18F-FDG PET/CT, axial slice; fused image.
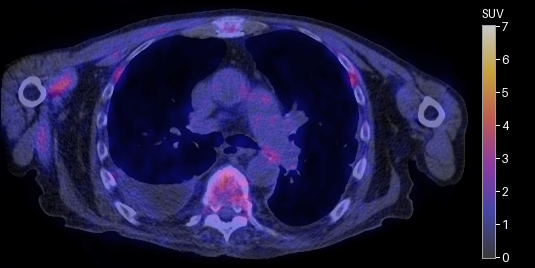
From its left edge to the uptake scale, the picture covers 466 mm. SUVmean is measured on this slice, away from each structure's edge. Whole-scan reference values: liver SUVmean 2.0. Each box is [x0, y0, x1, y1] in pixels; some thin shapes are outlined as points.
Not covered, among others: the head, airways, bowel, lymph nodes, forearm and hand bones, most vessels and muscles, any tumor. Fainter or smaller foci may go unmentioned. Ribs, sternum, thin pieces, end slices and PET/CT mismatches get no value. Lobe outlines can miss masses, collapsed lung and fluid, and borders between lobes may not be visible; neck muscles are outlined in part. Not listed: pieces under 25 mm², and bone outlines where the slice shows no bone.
Thoracic level.
Structures:
- Left lower lobe: [268, 155, 350, 224]; SUVmean about 0.4, well below the liver
- Right lower lobe: [180, 149, 214, 178]
- Left upper lobe: [246, 31, 357, 162]; SUVmean about 0.4, well below the liver
- Right upper lobe: [107, 37, 223, 182]; SUVmean about 0.5, well below the liver
- Aorta: [212, 69, 248, 104] and [246, 152, 279, 187]; SUVmean about 1.4, below the liver
- Pulmonary artery: [248, 89, 294, 162]; SUVmean about 1.5, below the liver
- Left deep back muscles: [234, 229, 270, 247]; SUVmean about 0.9
- Right deep back muscles: [183, 229, 220, 245]; SUVmean about 1.0
- Left humerus: [418, 96, 444, 126]; SUVmean about 0.8
- Right humerus: [19, 76, 45, 106]; SUVmean about 0.8
- Sternum: [212, 17, 247, 36]
- Vertebrae (parts of two levels): outline 228,166 242,174 247,182 234,182 233,177 231,179 226,177 222,182 212,185 208,193 209,180 215,172 222,171 and [208, 183, 248, 211] and [206, 214, 245, 239]; SUVmean about 2.5
- Right ribs: [127, 40, 151, 59] and [101, 85, 113, 99] and [97, 114, 106, 127] and [97, 143, 106, 161] and [101, 169, 114, 188] and [117, 202, 139, 224]
- Left ribs: [300, 29, 320, 41] and [338, 55, 353, 71] and [355, 88, 364, 104] and [361, 123, 368, 141] and [354, 158, 365, 179] and [331, 199, 348, 222]
Focal uptake at the level of the chest, 16 cm right of the midline, at [52, 79, 68, 93]: peak SUV 3.6 in this picture. There is a focus of increased uptake in the chest, left of the midline, next to the left upper lobe and a left rib (peak SUV 3.4 in this picture), at [350, 73, 355, 83].